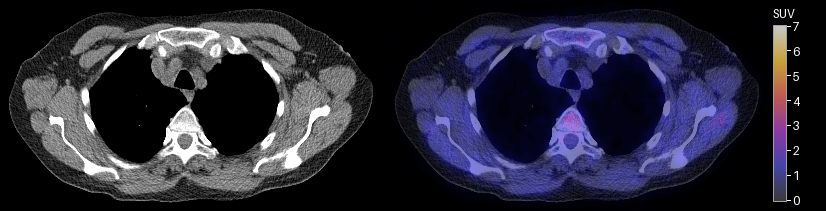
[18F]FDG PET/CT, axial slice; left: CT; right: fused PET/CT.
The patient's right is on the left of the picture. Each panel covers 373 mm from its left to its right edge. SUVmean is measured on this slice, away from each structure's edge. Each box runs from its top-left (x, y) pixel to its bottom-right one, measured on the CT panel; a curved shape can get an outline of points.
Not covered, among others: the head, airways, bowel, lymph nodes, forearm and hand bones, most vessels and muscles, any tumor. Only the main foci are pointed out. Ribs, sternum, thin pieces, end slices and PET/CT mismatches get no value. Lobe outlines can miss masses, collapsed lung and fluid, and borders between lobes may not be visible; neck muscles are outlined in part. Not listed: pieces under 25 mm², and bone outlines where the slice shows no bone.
Chest.
| Structure | Location | Uptake |
|---|---|---|
| left upper lobe | (192, 56) to (277, 153) | SUVmean 0.3 |
| right upper lobe | (90, 50) to (186, 161) | SUVmean 0.3 |
| left deep back muscles | (189, 156) to (214, 173) | SUVmean 0.9 |
| right deep back muscles | (155, 156) to (180, 176) | SUVmean 0.9 |
| left clavicle | (210, 43) to (220, 55) | - |
| right clavicle | (159, 45) to (165, 54) | - |
| left scapula | outline (323, 105) (327, 105) (329, 111) (312, 123) (298, 150) (300, 162) (297, 165) (285, 167) (281, 159) (274, 159) (262, 163) (255, 171) (258, 161) (269, 152) (271, 156) (277, 156) (293, 146) (306, 132) (311, 111) | SUVmean 1.3 |
| right scapula | outline (51, 116) (62, 118) (65, 138) (84, 157) (103, 167) (114, 167) (117, 175) (109, 171) (92, 174) (86, 172) (81, 158) (63, 140) (60, 127) (50, 122) | - |
| sternum | (158, 27) to (216, 47) | - |
| vertebrae (parts of two levels) | (170, 107) to (198, 130) and outline (173, 133) (178, 133) (175, 139) (182, 150) (190, 147) (194, 133) (198, 143) (209, 148) (214, 156) (207, 158) (198, 152) (184, 161) (177, 153) (169, 153) (158, 158) (159, 151) (172, 143) | SUVmean 2.0 |
| right ribs | (102, 47) to (125, 70) and (82, 90) to (89, 104) and (85, 114) to (95, 133) and (164, 129) to (170, 144) and (110, 157) to (134, 167) | - |
| left ribs | (229, 38) to (248, 53) and (263, 62) to (278, 82) and (278, 102) to (283, 115) and (199, 131) to (210, 145) and (261, 133) to (274, 147) | - |